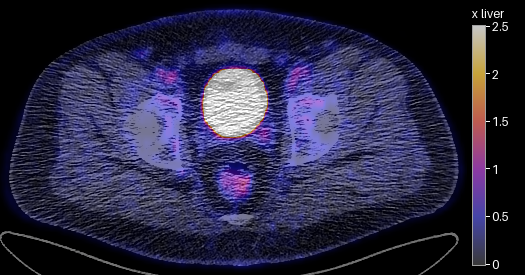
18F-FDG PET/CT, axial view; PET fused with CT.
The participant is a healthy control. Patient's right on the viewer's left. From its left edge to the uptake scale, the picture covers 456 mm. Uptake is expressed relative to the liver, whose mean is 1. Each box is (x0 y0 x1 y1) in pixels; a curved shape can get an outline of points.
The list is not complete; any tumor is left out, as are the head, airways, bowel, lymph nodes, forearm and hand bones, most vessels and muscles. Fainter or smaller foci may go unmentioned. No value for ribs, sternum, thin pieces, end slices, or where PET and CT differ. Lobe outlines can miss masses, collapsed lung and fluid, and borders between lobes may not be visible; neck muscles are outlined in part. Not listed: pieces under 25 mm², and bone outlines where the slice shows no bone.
Pelvis.
The bladder is at (206 69 260 129), peak above the display maximum of 2.5 x liver. The left external iliac or femoral artery is at (297 67 307 75). Right external iliac or femoral artery at (155 69 164 77). Left external iliac or femoral vein at (285 72 297 88). Right external iliac or femoral vein: (163 72 176 86). Left gluteus maximus (271 141 425 228): about 0.2 x liver. Right gluteus maximus, (57 149 207 232), about 0.2 x liver. Left gluteus medius (360 75 414 152): about 0.2 x liver. The right gluteus medius is at (60 89 99 154), about 0.2 x liver. Left gluteus minimus (340 80 370 149): about 0.2 x liver. Right gluteus minimus outline 100,112 107,115 120,142 127,150 127,155 106,139 95,122 95,116: about 0.2 x liver. Left iliopsoas muscle (302 55 348 92): about 0.3 x liver. Right iliopsoas muscle, (114 63 156 95), about 0.3 x liver. Left iliac bone and acetabulum, (286 93 339 166), about 0.4 x liver. The right iliac bone and acetabulum are at (134 93 184 171), about 0.4 x liver. Sacrum: (223 213 251 223). The right femur is at (123 110 160 145), about 0.2 x liver.